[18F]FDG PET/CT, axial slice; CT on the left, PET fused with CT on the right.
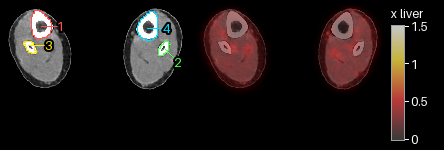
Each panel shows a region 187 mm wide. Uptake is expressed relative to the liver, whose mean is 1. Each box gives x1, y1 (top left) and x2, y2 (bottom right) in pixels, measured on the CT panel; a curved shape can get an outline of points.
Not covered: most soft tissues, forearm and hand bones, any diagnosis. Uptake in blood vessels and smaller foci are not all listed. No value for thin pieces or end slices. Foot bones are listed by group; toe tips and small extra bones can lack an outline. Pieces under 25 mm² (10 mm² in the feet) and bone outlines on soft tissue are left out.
Lower legs.
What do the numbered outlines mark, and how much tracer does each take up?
1: right tibia, mean uptake 0.1 times the liver's
2: left fibula
3: right fibula
4: left tibia, mean uptake 0.1 times the liver's